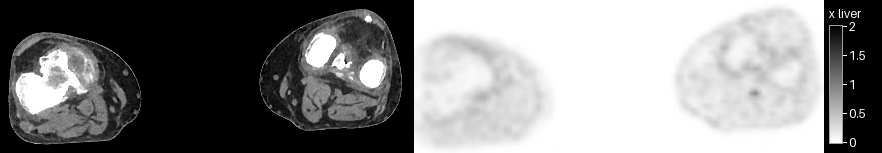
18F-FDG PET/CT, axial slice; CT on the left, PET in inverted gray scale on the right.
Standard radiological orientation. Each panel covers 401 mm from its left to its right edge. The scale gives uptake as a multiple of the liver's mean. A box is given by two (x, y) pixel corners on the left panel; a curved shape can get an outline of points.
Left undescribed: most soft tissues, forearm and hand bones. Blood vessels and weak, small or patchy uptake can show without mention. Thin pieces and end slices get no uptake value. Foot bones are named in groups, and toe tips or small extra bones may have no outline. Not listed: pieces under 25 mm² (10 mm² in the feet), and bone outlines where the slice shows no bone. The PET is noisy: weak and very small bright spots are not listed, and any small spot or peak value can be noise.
Knee region.
[{"structure": "left femur", "location": "(306, 32)-(336, 68) and (360, 58)-(385, 86)", "uptake": "mean uptake 0.1 times the liver's"}, {"structure": "left tibia", "location": "(334, 43)-(355, 73)"}, {"structure": "right tibia", "location": "(15, 46)-(95, 114)", "uptake": "mean uptake 0.1 times the liver's"}]